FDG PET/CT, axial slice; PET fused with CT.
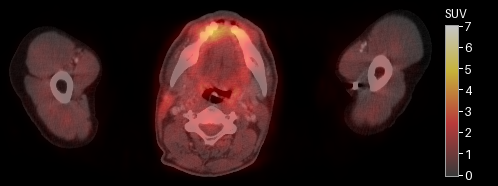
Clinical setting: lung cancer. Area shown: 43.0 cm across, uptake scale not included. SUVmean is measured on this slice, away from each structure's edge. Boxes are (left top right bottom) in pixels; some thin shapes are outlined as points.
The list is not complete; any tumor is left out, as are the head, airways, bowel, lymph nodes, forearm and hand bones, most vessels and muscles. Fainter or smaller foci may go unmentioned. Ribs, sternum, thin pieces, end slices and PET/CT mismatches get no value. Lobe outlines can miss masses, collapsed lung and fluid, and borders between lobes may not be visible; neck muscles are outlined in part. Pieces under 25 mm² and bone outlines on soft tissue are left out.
Level of the middle cervical spine.
Structures:
Left humerus: (368 55 391 91); mean SUV 1.0
Right humerus: (50 71 72 103); mean SUV 0.5
Cervical vertebra: (184 106 237 145); mean SUV 1.9
There is a focus of increased uptake at the level of the middle of the neck, over 4 cm in front of the spine, near the midline (SUV up to 4.5 here), at (196 23 248 47). Focal uptake at the level of the middle of the neck, over 4 cm in front of the spine, at (195 51 197 60): SUV up to 2.7 here.